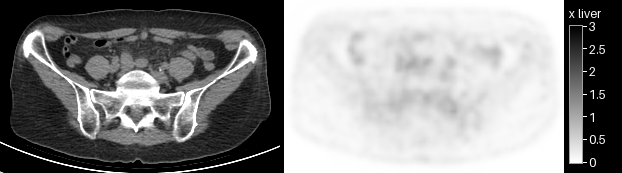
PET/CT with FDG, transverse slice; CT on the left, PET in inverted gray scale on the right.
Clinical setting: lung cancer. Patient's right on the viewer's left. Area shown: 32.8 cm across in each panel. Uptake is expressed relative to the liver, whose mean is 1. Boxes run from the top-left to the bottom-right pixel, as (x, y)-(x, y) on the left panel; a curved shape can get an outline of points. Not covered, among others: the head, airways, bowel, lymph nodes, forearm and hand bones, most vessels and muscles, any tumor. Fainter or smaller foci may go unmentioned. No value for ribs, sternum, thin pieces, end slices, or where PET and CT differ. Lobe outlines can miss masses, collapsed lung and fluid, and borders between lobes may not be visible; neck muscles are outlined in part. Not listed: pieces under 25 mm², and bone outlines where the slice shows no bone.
Pelvis.
Anatomy and uptake:
Left iliac artery: (161, 63)-(167, 68)
Right iliac artery: (112, 57)-(119, 64)
Left iliac vein: (150, 70)-(167, 83)
Right iliac vein: (110, 63)-(117, 72)
Left paraspinal muscles: (139, 127)-(169, 144); about 0.3 x liver
Right paraspinal muscles: (102, 125)-(132, 143); about 0.2 x liver
Right gluteus maximus: (67, 118)-(75, 126)
Left gluteus medius: outline (245, 65) (249, 65) (250, 70) (242, 82) (208, 117) (199, 119) (199, 107) (206, 92); about 0.2 x liver
Right gluteus medius: outline (32, 58) (68, 85) (76, 102) (75, 114) (68, 110) (41, 79) (30, 62); about 0.3 x liver
Left psoas muscle: (167, 58)-(191, 79); about 0.3 x liver
Left iliacus muscle: (185, 72)-(218, 89)
Right psoas muscle: (86, 57)-(109, 77); about 0.3 x liver
Right iliacus muscle: (61, 69)-(90, 85)
Left iliac bone: outline (243, 40) (254, 48) (254, 61) (218, 79) (202, 92) (191, 134) (182, 141) (177, 140) (174, 123) (186, 93) (207, 85) (221, 75) (234, 60); about 0.4 x liver
Right iliac bone: outline (36, 30) (42, 33) (46, 52) (57, 69) (88, 89) (90, 102) (98, 115) (98, 129) (94, 137) (84, 134) (80, 127) (77, 97) (69, 82) (32, 54) (25, 55) (24, 42); about 0.4 x liver
Sacrum: (90, 87)-(183, 131); about 0.7 x liver
Vertebra: (119, 71)-(155, 83)